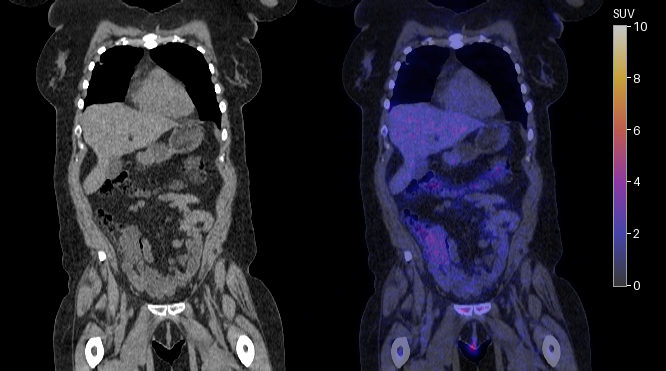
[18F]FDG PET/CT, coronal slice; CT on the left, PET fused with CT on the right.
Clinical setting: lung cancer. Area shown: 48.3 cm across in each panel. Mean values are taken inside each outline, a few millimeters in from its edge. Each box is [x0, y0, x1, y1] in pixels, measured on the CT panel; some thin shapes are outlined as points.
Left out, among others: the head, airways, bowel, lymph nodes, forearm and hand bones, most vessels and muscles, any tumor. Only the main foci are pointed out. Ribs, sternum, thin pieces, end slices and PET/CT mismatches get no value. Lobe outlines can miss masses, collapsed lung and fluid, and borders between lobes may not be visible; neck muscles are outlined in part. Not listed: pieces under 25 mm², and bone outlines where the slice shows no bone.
The plane lies in the front part of the trunk.
Gallbladder [105, 157, 121, 177]: SUVmean 1.5, below the liver. Liver [83, 103, 178, 192]: SUVmean 2.1. Left lower lobe at [212, 118, 218, 125]. Right middle lobe [84, 66, 132, 104]: SUVmean 0.5, well below the liver. The left upper lobe is at [150, 43, 220, 119], SUVmean 0.3, well below the liver. Right upper lobe, [100, 47, 141, 68], SUVmean 0.5, well below the liver. The stomach is at [136, 122, 203, 164], SUVmean 0.9, below the liver. Myocardium at [167, 86, 193, 115]. Left ventricle, [175, 94, 190, 113], SUVmean 1.3, below the liver. Right ventricle, [135, 69, 178, 115], SUVmean 1.2, below the liver. The right femoral artery is at [121, 294, 125, 314]. Right iliopsoas, [107, 275, 118, 316], SUVmean 0.8. Left pubic bone near the pubic tubercle [168, 304, 183, 314]: SUVmean 2.5. Right pubic bone [148, 305, 165, 316]: SUVmean 2.9. Right ilium at [99, 253, 104, 259]. The left femur is at [236, 335, 253, 366], SUVmean 0.9. Right femur [85, 337, 102, 366]: SUVmean 1.1. Sternum at [142, 34, 157, 48]. Right ribs: [116, 39, 125, 44] and [98, 47, 105, 53] and [89, 62, 94, 70] and [83, 81, 88, 89] and [78, 101, 82, 108] and [75, 126, 80, 134]. The left ribs are at [172, 37, 181, 42] and [196, 47, 203, 53] and [208, 66, 212, 74] and [214, 84, 218, 93] and [219, 103, 225, 111] and [222, 129, 225, 140].
Focal uptake in the region below the hip bones, left of the midline, at [164, 345, 167, 349]: peak SUV 4.9 in this picture.